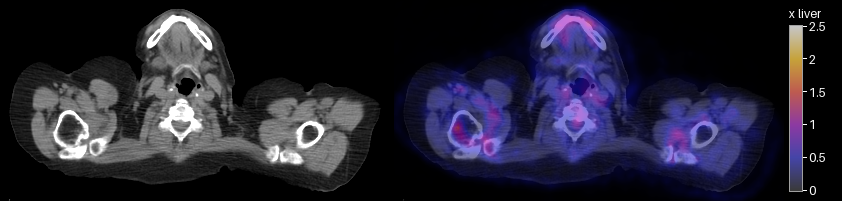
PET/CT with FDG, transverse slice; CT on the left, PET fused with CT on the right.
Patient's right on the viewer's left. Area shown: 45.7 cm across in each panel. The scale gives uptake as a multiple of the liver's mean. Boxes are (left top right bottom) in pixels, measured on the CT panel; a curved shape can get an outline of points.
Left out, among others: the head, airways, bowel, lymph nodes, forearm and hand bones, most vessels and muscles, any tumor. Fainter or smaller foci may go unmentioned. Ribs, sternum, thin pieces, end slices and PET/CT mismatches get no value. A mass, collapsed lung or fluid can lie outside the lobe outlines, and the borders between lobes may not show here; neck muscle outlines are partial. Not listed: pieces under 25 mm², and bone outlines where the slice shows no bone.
Level of the middle cervical spine.
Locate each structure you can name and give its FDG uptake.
| Structure | Location | Uptake |
|---|---|---|
| left deep back muscles (part) | (186 133 202 149) | mean uptake 0.4 times the liver's |
| right deep back muscles (part) | (150 131 171 149) | mean uptake 0.3 times the liver's |
| left clavicle | (270 147 278 159) | - |
| right clavicle | (89 139 105 154) | - |
| left humerus | (297 120 324 147) | mean uptake 0.3 times the liver's |
| right humerus | (54 110 88 148) | mean uptake 0.7 times the liver's |
| left scapula | (280 149 300 162) | - |
| right scapula | (61 141 88 157) | - |
| cervical vertebrae (parts of two levels) | (171 100 191 115) and (159 110 201 141) | - |